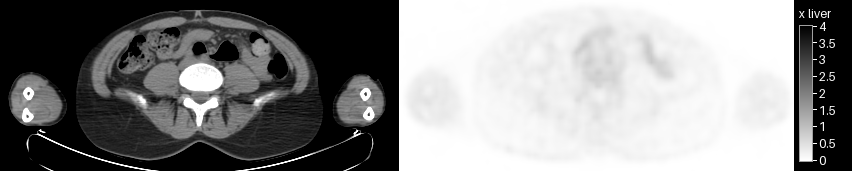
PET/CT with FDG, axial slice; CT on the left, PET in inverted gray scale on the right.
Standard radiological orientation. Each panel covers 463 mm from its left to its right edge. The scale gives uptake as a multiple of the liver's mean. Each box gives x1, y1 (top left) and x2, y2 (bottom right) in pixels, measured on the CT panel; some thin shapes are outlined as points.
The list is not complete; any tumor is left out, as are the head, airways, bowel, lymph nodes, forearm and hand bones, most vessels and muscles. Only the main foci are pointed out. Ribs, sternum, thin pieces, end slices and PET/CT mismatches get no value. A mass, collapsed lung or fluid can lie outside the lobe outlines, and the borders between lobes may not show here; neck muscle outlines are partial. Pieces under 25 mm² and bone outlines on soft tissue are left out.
Lower abdomen, at the iliac crests.
Structures:
Left common iliac artery: x1=202 y1=54 x2=207 y2=57
Right common iliac artery: x1=185 y1=53 x2=190 y2=59
Left common iliac vein: x1=193 y1=57 x2=209 y2=61
Right common iliac vein: x1=180 y1=59 x2=189 y2=67
Left deep back muscles: x1=205 y1=107 x2=251 y2=137; mean uptake 0.2 times the liver's
Right deep back muscles: x1=147 y1=104 x2=194 y2=136; mean uptake 0.3 times the liver's
Left psoas: x1=225 y1=64 x2=256 y2=91; mean uptake 0.2 times the liver's
Right psoas: x1=144 y1=63 x2=178 y2=93; mean uptake 0.2 times the liver's
Left ilium: x1=254 y1=93 x2=273 y2=105
Right ilium: x1=133 y1=95 x2=145 y2=106
Vertebra: x1=180 y1=63 x2=222 y2=90 and outline 186,99 198,105 213,99 217,104 203,112 198,125 195,111 184,104